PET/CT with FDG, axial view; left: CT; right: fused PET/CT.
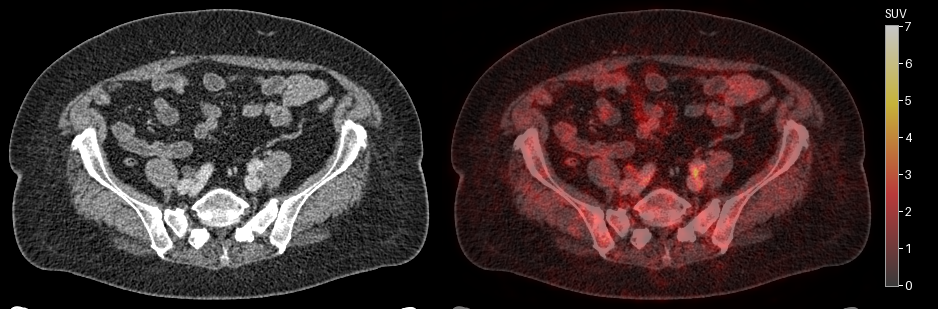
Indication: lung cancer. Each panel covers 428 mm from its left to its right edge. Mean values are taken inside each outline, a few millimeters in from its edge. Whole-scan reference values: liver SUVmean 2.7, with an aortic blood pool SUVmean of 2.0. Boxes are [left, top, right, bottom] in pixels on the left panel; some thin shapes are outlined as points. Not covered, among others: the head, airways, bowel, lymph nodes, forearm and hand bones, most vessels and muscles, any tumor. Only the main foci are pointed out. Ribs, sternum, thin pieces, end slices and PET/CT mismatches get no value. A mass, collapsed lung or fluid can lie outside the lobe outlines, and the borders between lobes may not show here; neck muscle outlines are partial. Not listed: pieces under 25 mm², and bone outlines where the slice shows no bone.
Pelvis.
[{"structure": "left iliac artery", "location": "[252, 159, 262, 169]"}, {"structure": "right iliac artery", "location": "[195, 165, 211, 180]"}, {"structure": "left iliac vein", "location": "[244, 175, 262, 191]", "uptake": "SUVmean 2.3, similar to the liver"}, {"structure": "right iliac vein", "location": "[177, 179, 194, 195]", "uptake": "SUVmean 1.6, below the liver"}, {"structure": "left deep back muscles", "location": "[232, 241, 268, 264]", "uptake": "SUVmean 0.9"}, {"structure": "right deep back muscles", "location": "[175, 244, 217, 268]", "uptake": "SUVmean 0.9"}, {"structure": "left gluteus maximus", "location": "[298, 228, 328, 243]"}, {"structure": "right gluteus maximus", "location": "[107, 235, 148, 255]", "uptake": "SUVmean 0.7"}, {"structure": "left gluteus medius", "location": "[295, 155, 367, 231]", "uptake": "SUVmean 1.1"}, {"structure": "right gluteus medius", "location": "[67, 172, 148, 240]", "uptake": "SUVmean 1.1"}, {"structure": "left psoas", "location": "[260, 152, 288, 184]", "uptake": "SUVmean 1.2"}, {"structure": "left iliacus", "location": "outline 337,138 336,157 328,171 289,195 288,192 292,188 323,164 331,154"}, {"structure": "right psoas", "location": "[146, 156, 177, 189]", "uptake": "SUVmean 1.3"}, {"structure": "right iliacus", "location": "[120, 182, 151, 201]"}, {"structure": "left ilium", "location": "outline 347,118 363,126 366,145 361,147 343,173 328,180 301,204 292,224 291,239 279,254 278,247 270,240 279,210 285,201 301,194 328,173 338,157 342,124", "uptake": "SUVmean 1.6"}, {"structure": "right ilium", "location": "outline 89,126 94,128 95,142 109,179 129,197 160,212 161,223 171,240 171,248 163,253 163,259 152,248 149,232 136,210 90,176 80,149 73,148 75,135", "uptake": "SUVmean 1.8"}, {"structure": "sacrum", "location": "[236, 201, 277, 239] and [164, 210, 206, 240] and [202, 218, 238, 226]", "uptake": "SUVmean 1.7"}, {"structure": "vertebra", "location": "[192, 189, 247, 219]", "uptake": "SUVmean 1.7"}]